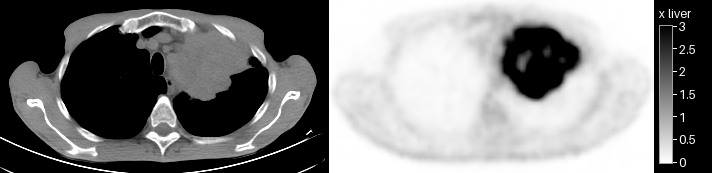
FDG PET/CT, transverse slice; left: CT; right: PET, darker meaning more uptake.
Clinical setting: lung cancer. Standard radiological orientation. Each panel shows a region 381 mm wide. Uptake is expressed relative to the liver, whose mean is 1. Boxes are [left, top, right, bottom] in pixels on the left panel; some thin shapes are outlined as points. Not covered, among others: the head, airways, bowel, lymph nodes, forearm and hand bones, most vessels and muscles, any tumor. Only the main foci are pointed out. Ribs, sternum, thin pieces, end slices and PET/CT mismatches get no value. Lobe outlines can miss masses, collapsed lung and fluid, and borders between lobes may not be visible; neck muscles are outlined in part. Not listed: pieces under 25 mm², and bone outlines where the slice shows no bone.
The slice passes through the chest.
Anatomy and uptake:
Left lower lobe: [198, 100, 250, 135]; mean uptake 0.2 times the liver's
Left upper lobe: outline 259,67 263,67 267,73 267,89 251,117 250,107 245,100 239,99 224,108 209,111 204,118 205,122 197,130 199,135 183,126 174,109 175,98 184,93 187,97 182,99 186,101 212,102 224,93 234,91 232,88 241,75 and [254, 60, 259, 65]; mean uptake 0.2 times the liver's
Right upper lobe: [62, 27, 165, 137]; mean uptake 0.1 times the liver's
Left deep back muscles: [168, 141, 190, 156]; mean uptake 0.5 times the liver's
Right deep back muscles: [133, 141, 158, 156]; mean uptake 0.4 times the liver's
Left scapula: outline 290,91 298,92 299,95 296,98 287,99 282,104 278,117 256,135 252,147 237,150 237,145 248,142 277,116 283,98
Right scapula: outline 29,99 41,101 50,124 67,139 83,148 93,146 96,153 69,152 68,143 48,124 40,107 28,104
Sternum: [134, 12, 187, 30]
Vertebra: [151, 99, 175, 126] and [146, 133, 179, 152]; mean uptake 0.8 times the liver's
Right ribs: [87, 26, 107, 37] and [59, 60, 67, 78] and [58, 101, 69, 118] and [80, 129, 99, 141]
Left ribs: [216, 27, 234, 39] and [252, 50, 265, 62] and [269, 76, 274, 92] and [253, 104, 266, 122] and [194, 139, 205, 143]
An area of increased uptake lies in the chest, left of the midline, next to the left upper lobe, covering [169, 23, 252, 100]; peak above 3 times the liver's mean, the top of the scale.